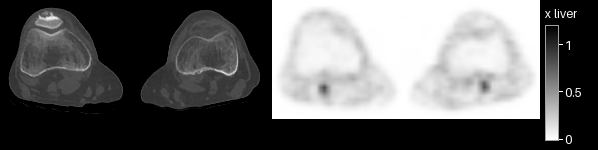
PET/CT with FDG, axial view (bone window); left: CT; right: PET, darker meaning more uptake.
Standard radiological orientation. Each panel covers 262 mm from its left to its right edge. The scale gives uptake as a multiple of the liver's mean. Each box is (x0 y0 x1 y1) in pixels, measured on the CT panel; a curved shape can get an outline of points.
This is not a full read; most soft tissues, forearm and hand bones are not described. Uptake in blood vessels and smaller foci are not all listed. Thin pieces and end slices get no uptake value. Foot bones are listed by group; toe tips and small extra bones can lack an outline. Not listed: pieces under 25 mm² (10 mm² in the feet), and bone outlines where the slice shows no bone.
Level of the knees.
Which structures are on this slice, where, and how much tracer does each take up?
On this slice:
- Left femur: (175 29 239 74); about 0.1 x liver
- Right femur: (20 28 91 77); about 0.1 x liver
- Right kneecap: (32 11 62 28); about 0.1 x liver